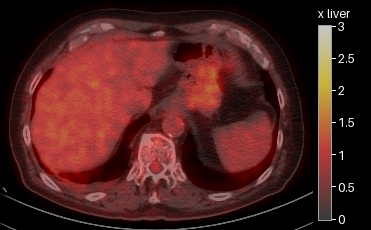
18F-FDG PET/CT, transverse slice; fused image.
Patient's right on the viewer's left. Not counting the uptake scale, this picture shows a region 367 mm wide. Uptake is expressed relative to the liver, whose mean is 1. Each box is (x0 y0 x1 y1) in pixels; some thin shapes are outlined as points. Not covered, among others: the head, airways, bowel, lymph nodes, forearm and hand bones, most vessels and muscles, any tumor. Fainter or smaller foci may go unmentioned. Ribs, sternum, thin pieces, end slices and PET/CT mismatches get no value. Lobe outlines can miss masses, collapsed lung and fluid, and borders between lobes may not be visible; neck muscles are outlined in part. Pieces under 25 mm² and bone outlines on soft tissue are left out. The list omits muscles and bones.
Level of the lung bases and upper abdomen.
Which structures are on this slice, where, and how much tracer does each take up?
The liver is at (32 40 172 170), here 1.1 times the whole liver's mean. The left lower lobe is at outline 275,128 276,146 268,166 255,179 241,187 202,187 193,182 183,166 183,145 188,135 194,143 197,161 209,170 218,174 240,174 252,170 268,157 273,148 and (268 93 278 111), mean uptake 0.3 times the liver's. Right lower lobe at outline 145,116 145,123 127,143 130,155 121,174 96,185 75,184 60,175 95,170 112,160 122,148 125,134 133,122 and (40 70 50 83). Left upper lobe: (262 71 276 93). The spleen is at (213 111 272 170), mean uptake 0.8 times the liver's. Stomach (170 40 222 116): mean uptake 0.9 times the liver's. The aorta is at (161 116 183 135), mean uptake 0.8 times the liver's. The inferior vena cava is at (131 102 146 112).